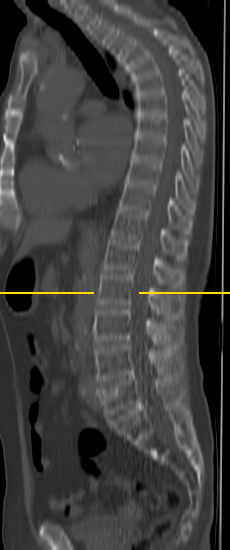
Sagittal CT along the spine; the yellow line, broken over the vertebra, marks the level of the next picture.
The slice is at L2.
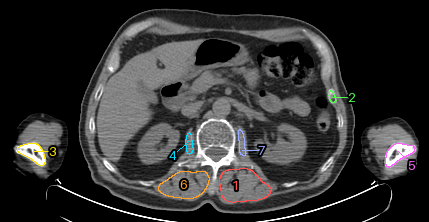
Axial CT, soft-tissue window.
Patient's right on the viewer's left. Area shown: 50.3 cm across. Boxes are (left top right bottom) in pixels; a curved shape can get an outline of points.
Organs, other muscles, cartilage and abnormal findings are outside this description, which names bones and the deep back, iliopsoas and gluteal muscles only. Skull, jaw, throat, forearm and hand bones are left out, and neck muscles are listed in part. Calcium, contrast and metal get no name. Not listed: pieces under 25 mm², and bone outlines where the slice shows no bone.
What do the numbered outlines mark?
1: left deep back muscles
2: left 9th rib
3: right humerus
4: right psoas
5: left humerus
6: right deep back muscles
7: left psoas
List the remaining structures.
L2 vertebra: (179 119 239 179)
Left 10th rib: (338 116 342 126)
Left 11th rib: (322 157 332 170)
Left 12th rib: (284 182 295 186)
Right 9th rib: (95 87 101 98)
Right 10th rib: (89 119 93 131)
Right 11th rib: (103 159 113 171)
Right 12th rib: (139 181 152 185)